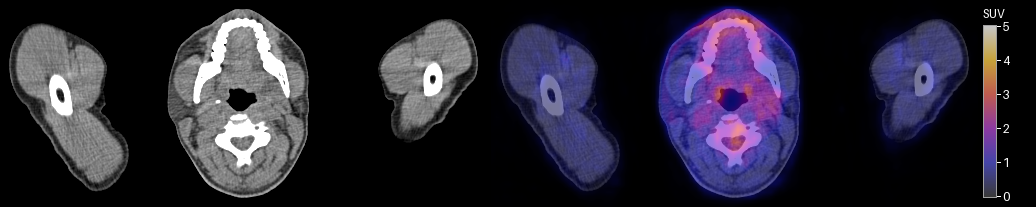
[18F]FDG PET/CT, axial slice; CT on the left, PET fused with CT on the right.
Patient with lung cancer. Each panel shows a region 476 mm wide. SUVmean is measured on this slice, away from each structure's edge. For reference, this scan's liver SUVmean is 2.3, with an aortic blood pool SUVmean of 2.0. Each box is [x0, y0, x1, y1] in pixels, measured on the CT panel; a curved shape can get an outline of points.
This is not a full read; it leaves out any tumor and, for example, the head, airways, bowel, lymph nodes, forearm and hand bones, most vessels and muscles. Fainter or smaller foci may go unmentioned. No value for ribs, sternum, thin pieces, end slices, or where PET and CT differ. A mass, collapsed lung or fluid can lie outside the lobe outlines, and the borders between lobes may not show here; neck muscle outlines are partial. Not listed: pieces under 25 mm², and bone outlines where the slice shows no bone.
Level of the upper cervical spine.
Outlined structures:
- Left humerus: [424, 62, 441, 96]; mean SUV 0.5
- Right humerus: [50, 74, 71, 115]; mean SUV 0.5
- Cervical vertebrae (parts of two levels): [231, 115, 244, 120] and [216, 120, 269, 166]; mean SUV 2.0